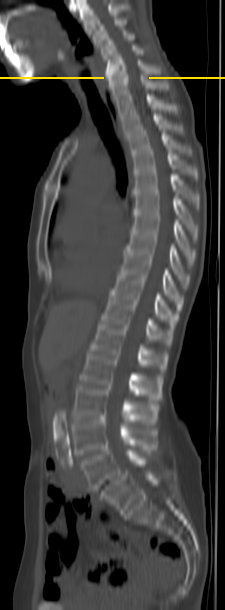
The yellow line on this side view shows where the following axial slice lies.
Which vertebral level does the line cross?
Level: C6.
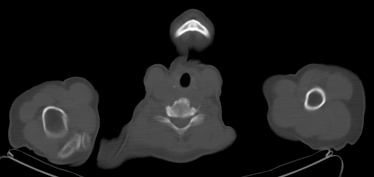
Transverse CT slice, bone window.
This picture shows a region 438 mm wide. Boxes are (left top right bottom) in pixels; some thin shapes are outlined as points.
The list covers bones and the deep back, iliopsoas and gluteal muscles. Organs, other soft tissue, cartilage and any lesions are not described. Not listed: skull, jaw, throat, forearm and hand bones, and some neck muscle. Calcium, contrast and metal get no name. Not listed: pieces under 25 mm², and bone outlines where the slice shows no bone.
On this slice:
- C6 vertebra: (166 98 200 117) and (189 120 201 126) and (176 130 185 135)
- Part of C7: outline 201,114 203,115 202,119 193,120 184,130 177,130 167,123 154,118 156,116 162,116 167,118 177,128 184,128 194,116 199,116
- Right clavicle: (81 134 88 145)
- Left humerus: (304 87 325 110)
- Right humerus: (42 105 68 138)
- Right scapula: (59 134 80 156)
- Left deep back muscles (part): (188 128 205 145)
- Right deep back muscles (part): (153 128 173 144)